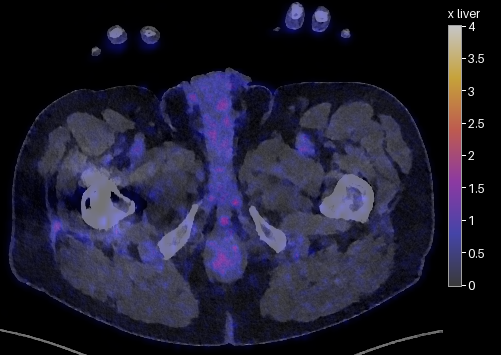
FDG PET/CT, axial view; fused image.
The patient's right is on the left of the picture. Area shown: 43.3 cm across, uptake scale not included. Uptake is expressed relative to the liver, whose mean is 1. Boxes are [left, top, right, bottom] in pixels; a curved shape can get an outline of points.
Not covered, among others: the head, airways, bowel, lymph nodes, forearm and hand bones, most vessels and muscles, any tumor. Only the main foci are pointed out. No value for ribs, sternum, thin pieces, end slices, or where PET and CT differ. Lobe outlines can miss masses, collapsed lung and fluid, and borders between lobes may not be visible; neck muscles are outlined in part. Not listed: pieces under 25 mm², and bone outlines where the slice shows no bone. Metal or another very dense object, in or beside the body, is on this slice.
Pelvic level.
| Structure | Location | Uptake |
|---|---|---|
| left gluteus maximus | [265, 235, 389, 317] | mean uptake 0.2 times the liver's |
| right gluteus maximus | [62, 243, 195, 324] | mean uptake 0.2 times the liver's |
| left inferior pubic (ischiopubic) ramus and ischium | [249, 203, 288, 253] | mean uptake 0.3 times the liver's |
| right inferior pubic (ischiopubic) ramus and ischium | outline 200,198 184,245 173,256 162,259 157,241 178,228 193,203 | mean uptake 0.3 times the liver's |
| left femur | [321, 173, 374, 221] | mean uptake 0.3 times the liver's |
| right femur | [81, 176, 134, 229] | mean uptake 0.2 times the liver's |